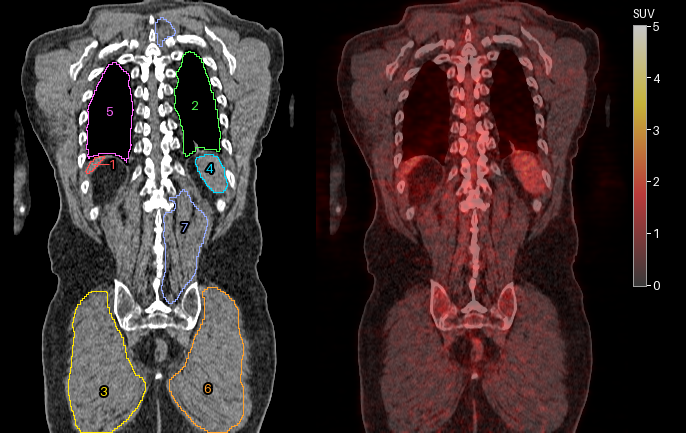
[18F]FDG PET/CT, coronal reformat; CT on the left, PET fused with CT on the right.
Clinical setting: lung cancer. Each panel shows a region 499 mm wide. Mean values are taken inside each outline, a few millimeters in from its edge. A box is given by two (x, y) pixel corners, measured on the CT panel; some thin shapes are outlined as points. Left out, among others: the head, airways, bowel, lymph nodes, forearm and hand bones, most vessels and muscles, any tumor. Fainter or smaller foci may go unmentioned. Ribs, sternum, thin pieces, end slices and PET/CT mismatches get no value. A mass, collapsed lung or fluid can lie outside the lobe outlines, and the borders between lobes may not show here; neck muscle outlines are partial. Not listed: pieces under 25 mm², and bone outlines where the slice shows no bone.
The plane lies in the back part of the trunk.
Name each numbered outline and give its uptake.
1: liver
2: left lower lobe, SUVmean about 0.5
3: right gluteus maximus, SUVmean about 0.5
4: spleen, SUVmean about 1.6
5: right lower lobe, SUVmean about 0.5
6: left gluteus maximus, SUVmean about 0.6
7: left deep back muscles, SUVmean about 0.7
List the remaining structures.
Right deep back muscles: (107, 199)-(154, 305) and (124, 19)-(148, 50); SUVmean about 0.7
Left ilium: (182, 281)-(199, 327); SUVmean about 1.2
Right ilium: (115, 279)-(133, 327); SUVmean about 1.3
Sacrum and coccyx: (126, 291)-(189, 329) and (155, 373)-(160, 378); SUVmean about 1.0
Right humerus: (20, 208)-(22, 211)
Left scapula: outline (205, 28) (212, 32) (214, 36) (218, 37) (222, 41) (224, 48) (232, 54) (235, 65) (231, 74) (229, 62) (225, 57) (220, 41) (207, 35)
Right scapula: outline (92, 41) (95, 41) (94, 48) (88, 49) (86, 55) (84, 55) (81, 60) (81, 66) (79, 67) (75, 78) (72, 78) (70, 67) (72, 64) (79, 61) (83, 52); SUVmean about 1.1
Vertebrae (parts of 15 levels): (149, 15)-(153, 23) and (149, 30)-(154, 40) and (165, 37)-(173, 46) and (130, 41)-(138, 48) and (144, 43)-(160, 55) and (134, 56)-(151, 70) and (154, 56)-(170, 70) and (141, 69)-(147, 81) and (155, 69)-(163, 81) and (157, 84)-(162, 98) and (143, 88)-(147, 100) and (158, 105)-(164, 117) and (143, 107)-(149, 117) and (159, 122)-(170, 136) and (143, 124)-(149, 134) and (161, 135)-(170, 155) and (143, 139)-(150, 153) and (161, 156)-(171, 185) and (144, 157)-(153, 177) and (140, 178)-(168, 209) and (167, 180)-(175, 194) and (143, 201)-(147, 211) and (169, 202)-(172, 207) and (155, 210)-(160, 230) and (155, 231)-(160, 248) and (155, 247)-(162, 263) and (157, 266)-(161, 276); SUVmean about 1.3
Right ribs: outline (122, 41) (126, 41) (126, 44) (120, 46) (116, 50) (108, 51) (99, 59) (98, 56) (105, 47) (108, 45) (119, 45) and (119, 54)-(132, 63) and (131, 67)-(138, 78) and (88, 69)-(101, 80) and (135, 86)-(142, 96) and (82, 92)-(91, 100) and (136, 103)-(142, 113) and (79, 112)-(86, 125) and (135, 122)-(142, 132) and (79, 131)-(85, 143) and (135, 142)-(141, 151) and (77, 154)-(83, 166) and (133, 169)-(140, 177) and (80, 182)-(87, 192) and (90, 208)-(96, 218)
Left ribs: (177, 36)-(204, 46) and (170, 51)-(181, 59) and (204, 58)-(215, 70) and (165, 69)-(174, 76) and (211, 79)-(220, 89) and (164, 84)-(171, 95) and (218, 96)-(225, 106) and (165, 101)-(171, 113) and (220, 114)-(227, 126) and (167, 120)-(175, 130) and (222, 139)-(231, 153) and (171, 139)-(178, 147) and (174, 165)-(182, 173) and (227, 171)-(234, 186) and (218, 201)-(224, 211)